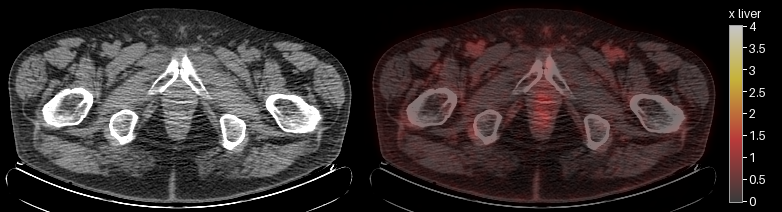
18F-FDG PET/CT, axial slice; left: CT; right: fused PET/CT.
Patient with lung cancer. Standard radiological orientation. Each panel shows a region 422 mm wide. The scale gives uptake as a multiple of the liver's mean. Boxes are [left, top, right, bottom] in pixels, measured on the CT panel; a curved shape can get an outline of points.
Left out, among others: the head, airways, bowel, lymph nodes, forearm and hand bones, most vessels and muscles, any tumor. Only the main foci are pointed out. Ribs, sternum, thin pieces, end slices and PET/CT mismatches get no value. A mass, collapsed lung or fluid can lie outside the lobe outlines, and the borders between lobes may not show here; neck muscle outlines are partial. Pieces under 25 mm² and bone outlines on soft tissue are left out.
Pelvic level.
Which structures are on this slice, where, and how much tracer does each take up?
| Structure | Location | Uptake |
|---|---|---|
| left gluteus maximus | [197, 142, 313, 177] | mean uptake 0.2 times the liver's |
| right gluteus maximus | [37, 135, 153, 174] | mean uptake 0.2 times the liver's |
| left iliopsoas | [264, 60, 285, 89] | mean uptake 0.2 times the liver's |
| right iliopsoas | [75, 57, 94, 85] | mean uptake 0.2 times the liver's |
| left ischium | [220, 114, 245, 150] | mean uptake 0.2 times the liver's |
| left pubic bone | [180, 54, 208, 98] | mean uptake 0.3 times the liver's |
| right ischium | [109, 110, 136, 144] | mean uptake 0.2 times the liver's |
| right pubic bone | [148, 59, 178, 94] | mean uptake 0.4 times the liver's |
| left femur | [266, 93, 319, 132] | mean uptake 0.1 times the liver's |
| right femur | [42, 87, 92, 127] | mean uptake 0.2 times the liver's |